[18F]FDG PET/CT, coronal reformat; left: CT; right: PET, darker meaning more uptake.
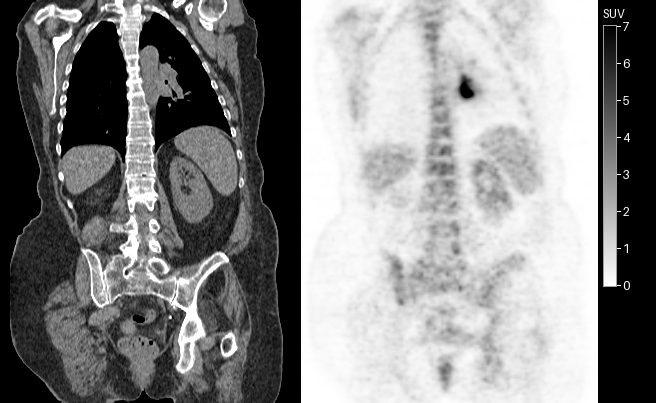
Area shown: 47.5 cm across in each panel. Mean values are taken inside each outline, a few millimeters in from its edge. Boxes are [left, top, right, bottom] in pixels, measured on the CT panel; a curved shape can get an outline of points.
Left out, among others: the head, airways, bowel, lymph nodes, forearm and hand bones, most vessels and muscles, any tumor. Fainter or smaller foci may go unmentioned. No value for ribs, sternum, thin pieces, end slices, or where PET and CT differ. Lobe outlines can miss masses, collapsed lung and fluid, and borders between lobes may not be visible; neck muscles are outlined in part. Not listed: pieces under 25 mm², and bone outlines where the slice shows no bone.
The plane lies in the back part of the trunk.
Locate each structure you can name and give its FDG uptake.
Left kidney, [169, 157, 212, 222], SUVmean 2.2, similar to the liver. Liver, [63, 144, 114, 192], SUVmean 2.0. Left lower lobe, [155, 81, 230, 149], SUVmean 0.5, well below the liver. The right lower lobe is at [61, 67, 126, 156], SUVmean 0.5, well below the liver. Left upper lobe [140, 13, 208, 81]: SUVmean 0.6, well below the liver. Right upper lobe, [70, 22, 123, 81], SUVmean 0.5, well below the liver. The spleen is at [174, 127, 236, 194], SUVmean 1.9, similar to the liver. Aorta [141, 47, 158, 106]: SUVmean 1.5, below the liver. Pulmonary artery at [161, 66, 170, 72]. Left gluteus maximus [216, 358, 238, 398]: SUVmean 0.7. Right gluteus maximus [46, 281, 103, 393]: SUVmean 0.6. Left gluteus medius, [206, 264, 242, 329], SUVmean 0.6. Right gluteus medius, [75, 255, 89, 297], SUVmean 0.8. Left gluteus minimus: [202, 300, 217, 329]. Left psoas, outline 157,184 162,189 170,216 175,225 178,238 177,245 171,246 169,243 168,232 164,226 159,207, SUVmean 0.9. The left iliacus is at [182, 264, 195, 273]. Right psoas at [116, 182, 123, 207]. The left hip bone is at outline 216,251 222,251 228,260 220,263 210,271 197,287 194,310 200,321 203,335 196,338 193,343 193,361 189,370 187,372 179,372 176,368 176,364 180,359 180,347 177,339 187,313 183,308 171,305 176,295 177,279 194,274 199,264, SUVmean 2.0. Right ilium [82, 247, 108, 306]: SUVmean 2.5. Sacrum, [104, 255, 175, 303], SUVmean 2.2. Left clavicle at [173, 0, 184, 6]. The right clavicle is at [52, 6, 80, 21], SUVmean 1.2. Left femur, [221, 332, 236, 357], SUVmean 0.7. Left humerus, [198, 0, 226, 21], SUVmean 1.0. The left scapula is at [199, 19, 212, 31] and [185, 4, 192, 14]. Right scapula, outline 70,28 70,35 56,52 54,111 52,113 55,65 52,37 61,36 68,32 and [34, 6, 53, 23], SUVmean 1.6. Vertebrae (parts of 17 levels) [115, 0, 122, 5] and [105, 4, 140, 16] and [119, 17, 140, 31] and [121, 32, 138, 44] and [123, 45, 138, 57] and [124, 56, 138, 68] and [127, 69, 140, 81] and [126, 81, 142, 95] and [127, 96, 147, 108] and [127, 109, 150, 123] and [126, 124, 153, 140] and [126, 142, 153, 156] and [124, 159, 155, 175] and [127, 178, 156, 196] and [127, 197, 155, 211] and [110, 216, 137, 237] and [149, 219, 158, 231] and [120, 234, 138, 252] and [149, 238, 160, 252]: SUVmean 2.9. The right ribs are at [107, 19, 115, 21] and [86, 21, 98, 31] and [73, 43, 80, 51] and [65, 64, 71, 74] and [63, 81, 67, 89] and [60, 96, 65, 104] and [60, 109, 65, 117] and [58, 122, 62, 132] and [56, 144, 60, 153] and [59, 171, 62, 179] and [68, 201, 71, 207]. Left ribs: [146, 6, 167, 18] and [141, 15, 144, 20] and [176, 28, 184, 35] and [190, 45, 198, 53] and [202, 62, 208, 72] and [210, 81, 217, 89] and [218, 96, 224, 104] and [223, 109, 229, 119] and [230, 127, 234, 136] and [237, 150, 240, 158] and [238, 178, 242, 186].
There is a focus of increased uptake in the chest, left of the midline, next to the left lower lobe and the aorta (peak above SUV 7, the top of the scale), at [157, 75, 178, 100].